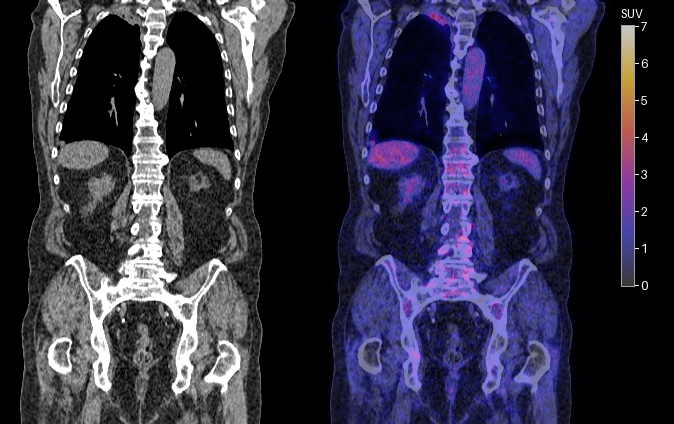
FDG PET/CT, coronal view; CT on the left, PET fused with CT on the right.
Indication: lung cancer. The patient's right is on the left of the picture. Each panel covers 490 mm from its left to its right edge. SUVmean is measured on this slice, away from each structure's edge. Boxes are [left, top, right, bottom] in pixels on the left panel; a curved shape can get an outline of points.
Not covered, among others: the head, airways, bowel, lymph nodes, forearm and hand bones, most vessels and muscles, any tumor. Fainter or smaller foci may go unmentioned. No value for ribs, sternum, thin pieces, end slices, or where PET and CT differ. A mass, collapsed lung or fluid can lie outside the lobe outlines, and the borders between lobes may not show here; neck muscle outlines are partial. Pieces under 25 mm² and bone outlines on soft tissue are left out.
The plane lies in the back part of the trunk.
Outlined structures:
Left kidney: [189, 174, 208, 190]
Right kidney: [82, 173, 113, 213]; SUVmean 2.1
Liver: [58, 141, 108, 168]; SUVmean 2.6
Left lower lobe: [166, 58, 232, 157]; SUVmean 0.4
Right lower lobe: [62, 49, 139, 155]; SUVmean 0.5
Left upper lobe: [167, 13, 221, 65]; SUVmean 0.4
Right upper lobe: [79, 15, 139, 67]; SUVmean 0.4
Spleen: [192, 148, 230, 179]; SUVmean 2.0
Aorta: [152, 47, 174, 110]; SUVmean 1.9
Left gluteus medius: [206, 272, 245, 339]; SUVmean 1.1
Right gluteus medius: [42, 266, 78, 340]; SUVmean 1.0
Left gluteus minimus: [199, 315, 211, 339]
Right gluteus minimus: [81, 302, 88, 324]
Left psoas: [165, 189, 182, 260]; SUVmean 1.1
Left iliacus: [183, 272, 204, 294]; SUVmean 0.9
Right psoas: [114, 184, 128, 226]; SUVmean 1.0
Right iliacus: [89, 265, 99, 284]
Left ilium and ischium: outline 211,259 218,259 225,266 225,269 219,272 219,275 196,304 194,329 197,342 193,352 188,356 188,361 193,369 190,371 187,387 175,395 172,387 177,378 175,355 182,335 183,323 173,313 181,295 188,298 194,295 202,286 208,275 208,265; SUVmean 1.4
Right ilium and ischium: outline 72,255 80,255 85,265 87,280 95,291 100,288 101,280 101,294 107,310 101,321 109,353 106,376 110,387 107,391 95,384 93,362 98,355 93,350 90,339 93,329 90,318 90,302 79,280 77,270 72,264 65,264; SUVmean 1.6
Sacrum: [102, 278, 179, 312]; SUVmean 1.7
Left clavicle: [217, 0, 227, 3]
Left femur: [205, 340, 239, 391]; SUVmean 0.6
Right femur: [48, 338, 70, 374]; SUVmean 0.5
Left humerus: [251, 0, 263, 14]; SUVmean 0.7
Left scapula: outline 240,0 251,11 255,19 250,26 253,40 249,71 251,91 248,100 248,73 242,53 241,34 234,23 228,22 222,16 223,8 225,11 233,9; SUVmean 1.3
Right scapula: outline 48,0 58,0 61,12 67,17 70,13 80,9 77,14 70,16 63,23 61,30 62,50 58,62 59,80 56,106 51,97 51,83 54,80 60,53 61,23 59,17 56,14 55,16 52,14 54,9; SUVmean 1.0
Vertebrae (parts of 16 levels): [136, 0, 148, 3] and [161, 0, 177, 7] and [145, 9, 165, 25] and [145, 26, 163, 40] and [145, 38, 161, 52] and [142, 51, 155, 65] and [140, 64, 148, 70] and [138, 98, 151, 108] and [137, 107, 155, 123] and [134, 122, 159, 140] and [133, 141, 160, 157] and [131, 159, 164, 177] and [133, 180, 161, 198] and [133, 199, 160, 219] and [147, 221, 160, 241] and [130, 223, 138, 234] and [128, 244, 138, 254] and [130, 244, 161, 264] and [118, 263, 174, 282]; SUVmean 1.8
Right ribs: [122, 0, 129, 1] and [137, 8, 144, 16] and [97, 11, 107, 20] and [84, 28, 91, 37] and [76, 49, 81, 59] and [70, 68, 75, 76] and [67, 84, 71, 93] and [60, 103, 66, 112] and [56, 122, 61, 132] and [51, 146, 56, 157] and [54, 174, 58, 183] and [64, 204, 67, 211]
Left ribs: [169, 8, 173, 12] and [198, 15, 209, 23] and [215, 34, 221, 42] and [222, 51, 226, 61] and [224, 69, 229, 80] and [225, 88, 231, 97] and [227, 105, 233, 115] and [230, 126, 235, 136] and [235, 150, 238, 158] and [235, 178, 238, 188] and [226, 208, 230, 215]